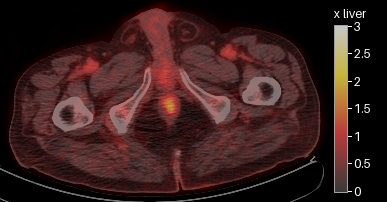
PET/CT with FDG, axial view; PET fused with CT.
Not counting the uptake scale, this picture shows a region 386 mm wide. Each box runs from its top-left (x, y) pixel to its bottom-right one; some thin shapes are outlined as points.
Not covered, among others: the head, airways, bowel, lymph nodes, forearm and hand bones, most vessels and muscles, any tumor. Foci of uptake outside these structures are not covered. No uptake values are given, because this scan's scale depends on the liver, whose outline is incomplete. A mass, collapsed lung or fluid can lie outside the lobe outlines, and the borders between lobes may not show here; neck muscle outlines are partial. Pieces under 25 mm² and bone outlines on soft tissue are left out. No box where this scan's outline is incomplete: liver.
Pelvis.
Left gluteus maximus: (191, 119) to (294, 173). The right gluteus maximus is at (49, 140) to (162, 181). Left iliopsoas: (245, 66) to (255, 77). Right iliopsoas: (68, 81) to (84, 97). Left inferior pubic (ischiopubic) ramus and ischium at outline (179, 68) (192, 83) (205, 92) (229, 100) (229, 110) (222, 121) (216, 122) (207, 108) (186, 87). Right inferior pubic (ischiopubic) ramus and ischium at outline (147, 68) (150, 69) (150, 82) (134, 108) (125, 131) (119, 133) (110, 117) (110, 109) (134, 95) (143, 82). The left femur is at (243, 76) to (280, 105). The right femur is at (52, 97) to (92, 130).